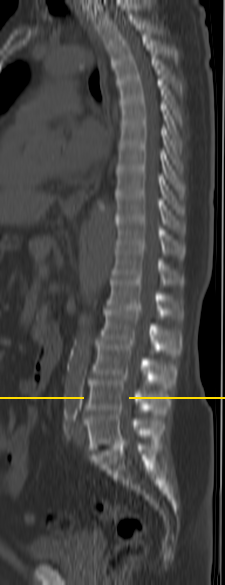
Sagittal CT along the spine; the yellow line, broken over the vertebra, marks the level of the next picture.
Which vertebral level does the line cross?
Level: L4.
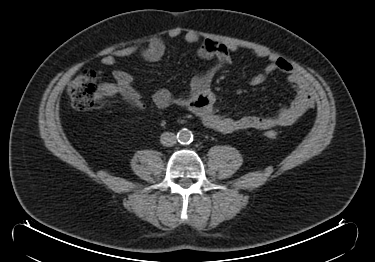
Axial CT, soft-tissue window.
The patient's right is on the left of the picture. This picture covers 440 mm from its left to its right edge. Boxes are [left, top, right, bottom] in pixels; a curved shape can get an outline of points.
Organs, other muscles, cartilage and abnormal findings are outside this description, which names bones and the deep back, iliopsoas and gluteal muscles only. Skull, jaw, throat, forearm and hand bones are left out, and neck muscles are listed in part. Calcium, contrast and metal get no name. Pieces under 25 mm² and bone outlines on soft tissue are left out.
[{"structure": "L4 vertebra", "location": "outline 181,150 194,152 201,161 205,178 211,184 222,187 201,193 191,192 187,196 185,218 181,217 183,197 179,192 173,192 169,186 164,190 148,188 164,180 170,158"}, {"structure": "left deep back muscles", "location": "[190, 189, 242, 227]"}, {"structure": "right deep back muscles", "location": "[126, 192, 180, 227]"}, {"structure": "left psoas", "location": "[208, 146, 239, 178]"}, {"structure": "right psoas", "location": "[134, 150, 163, 180]"}]